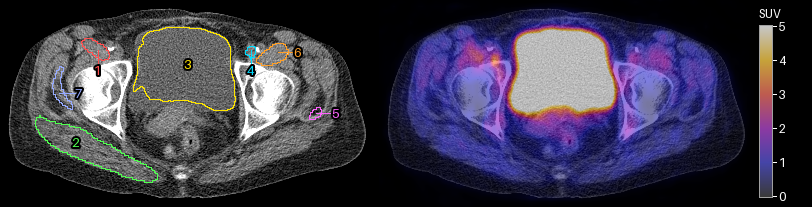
FDG PET/CT, transverse slice; left: CT; right: fused PET/CT.
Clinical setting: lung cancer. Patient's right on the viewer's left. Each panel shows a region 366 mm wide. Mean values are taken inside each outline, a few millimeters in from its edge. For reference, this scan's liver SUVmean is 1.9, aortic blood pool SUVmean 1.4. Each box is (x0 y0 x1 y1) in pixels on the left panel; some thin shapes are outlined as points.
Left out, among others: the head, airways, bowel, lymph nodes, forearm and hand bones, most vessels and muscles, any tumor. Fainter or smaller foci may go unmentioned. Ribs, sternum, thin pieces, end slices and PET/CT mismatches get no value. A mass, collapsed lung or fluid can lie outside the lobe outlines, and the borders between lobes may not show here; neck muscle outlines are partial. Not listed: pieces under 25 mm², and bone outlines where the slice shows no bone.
Pelvic level.
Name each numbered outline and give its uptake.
1: right iliopsoas muscle, mean SUV 2.1
2: right gluteus maximus, mean SUV 0.9
3: bladder, peak above the display maximum of SUV 5
4: left external iliac or femoral vein
5: left gluteus medius
6: left iliopsoas muscle, mean SUV 1.7
7: right gluteus minimus
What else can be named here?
Left external iliac or femoral artery: (256 43 265 52)
Right external iliac or femoral artery: (105 41 114 49)
Right external iliac or femoral vein: (113 46 123 57)
Left gluteus maximus: outline 312,120 328,120 329,125 309,145 232,179 207,182 202,177 205,170 232,160 247,147; mean SUV 0.8
Right gluteus medius: (33 56 58 116); mean SUV 1.1
Left gluteus minimus: (298 67 312 108)
Left pelvic bone around the acetabulum: (233 61 278 140); mean SUV 1.3
Right pelvic bone around the acetabulum: (82 60 132 137); mean SUV 1.4
Coccyx or lowest sacrum: (176 166 184 179)
Left femur: (251 69 294 113); mean SUV 0.7
Right femur: (72 66 114 109); mean SUV 0.8